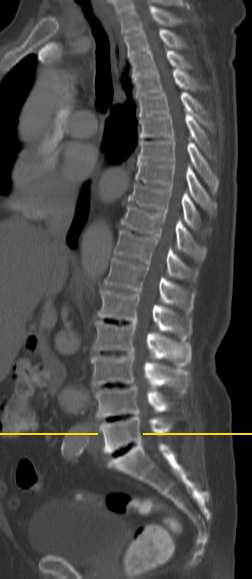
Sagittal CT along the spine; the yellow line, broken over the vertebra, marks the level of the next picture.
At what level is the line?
The line runs through the body of L5.
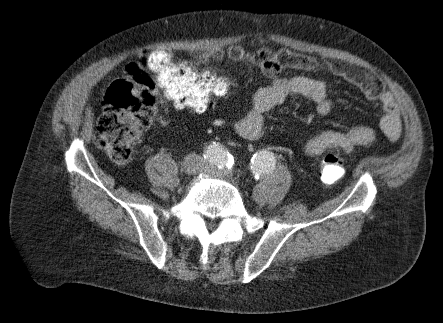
Axial CT, soft-tissue window.
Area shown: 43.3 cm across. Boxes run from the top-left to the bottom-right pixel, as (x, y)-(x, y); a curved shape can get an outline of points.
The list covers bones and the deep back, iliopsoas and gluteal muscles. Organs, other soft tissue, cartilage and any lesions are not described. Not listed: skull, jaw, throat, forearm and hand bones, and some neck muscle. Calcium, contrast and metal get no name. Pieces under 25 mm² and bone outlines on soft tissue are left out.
Structures:
- L5: (172, 179)-(246, 216) and outline (196, 217) (202, 220) (209, 236) (225, 223) (237, 239) (223, 242) (210, 239) (206, 246) (206, 259) (201, 261) (204, 246) (200, 239) (194, 233) (184, 232)
- Left iliac bone: outline (366, 171) (376, 188) (366, 210) (332, 216) (295, 230) (265, 269) (243, 282) (246, 260) (270, 222) (292, 225) (325, 217) (347, 198)
- Right iliac bone: outline (76, 137) (82, 139) (86, 156) (98, 178) (113, 193) (127, 202) (151, 206) (158, 233) (166, 245) (165, 262) (160, 269) (141, 245) (129, 211) (103, 188) (67, 168) (66, 151)
- Sacrum: (246, 217)-(263, 232)
- Left paraspinal muscles: (212, 246)-(240, 282)
- Right paraspinal muscles: (169, 234)-(199, 278)
- Right gluteus maximus: (115, 245)-(140, 258)
- Left gluteus medius: (280, 211)-(363, 264)
- Right gluteus medius: (69, 174)-(135, 239)
- Left psoas muscle: (253, 166)-(289, 204)
- Left iliacus muscle: outline (349, 183) (352, 185) (346, 198) (323, 215) (292, 221) (276, 218) (292, 206) (311, 208) (339, 193)
- Right psoas muscle: (147, 154)-(177, 190)
- Right iliacus muscle: outline (99, 171) (111, 177) (118, 188) (142, 194) (146, 201) (133, 201) (119, 196) (104, 182)